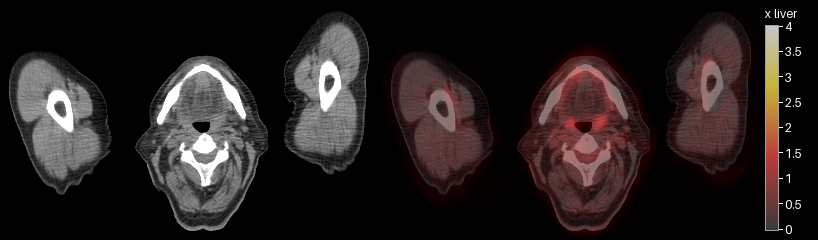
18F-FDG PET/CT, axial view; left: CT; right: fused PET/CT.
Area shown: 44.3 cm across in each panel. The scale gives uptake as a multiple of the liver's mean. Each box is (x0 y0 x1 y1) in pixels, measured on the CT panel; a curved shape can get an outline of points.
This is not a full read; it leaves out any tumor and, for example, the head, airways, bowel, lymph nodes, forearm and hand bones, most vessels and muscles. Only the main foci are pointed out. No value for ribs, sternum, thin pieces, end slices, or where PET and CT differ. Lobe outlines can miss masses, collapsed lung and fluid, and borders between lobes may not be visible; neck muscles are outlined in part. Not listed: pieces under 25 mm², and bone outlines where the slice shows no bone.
Level of the upper cervical spine.
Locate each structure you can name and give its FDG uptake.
Left humerus (319 62 339 110): mean uptake 0.3 times the liver's. The right humerus is at (47 90 72 131), mean uptake 0.2 times the liver's. Cervical vertebra (193 134 214 152) and outline 225,142 226,158 210,171 208,184 202,185 201,172 182,159 180,146 183,143 185,152 189,152 196,162 206,165 224,150: mean uptake 0.5 times the liver's.
There is a focus of increased uptake at the level of the upper neck, left of the midline, in front of the spine (peak uptake 1.6 times the liver's mean), at (215 118 221 124).